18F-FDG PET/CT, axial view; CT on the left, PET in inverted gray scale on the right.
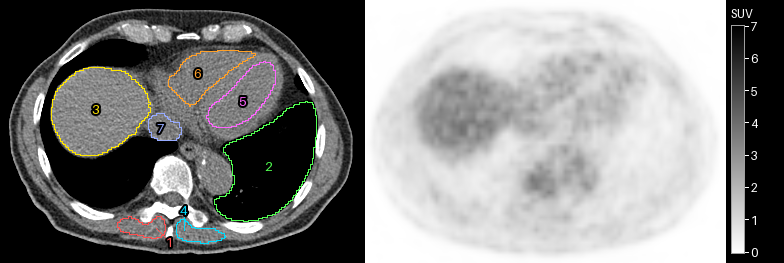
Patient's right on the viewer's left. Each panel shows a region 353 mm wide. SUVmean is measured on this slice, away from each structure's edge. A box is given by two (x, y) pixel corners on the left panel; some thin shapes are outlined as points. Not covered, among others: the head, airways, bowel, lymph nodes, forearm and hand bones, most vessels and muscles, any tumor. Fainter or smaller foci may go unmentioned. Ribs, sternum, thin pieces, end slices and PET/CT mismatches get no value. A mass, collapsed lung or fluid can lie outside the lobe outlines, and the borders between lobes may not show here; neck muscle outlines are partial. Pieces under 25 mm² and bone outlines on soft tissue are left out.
Lower chest and upper abdomen.
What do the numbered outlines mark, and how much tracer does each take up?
1: right deep back muscles, SUVmean 1.0
2: left lower lobe, SUVmean 0.7
3: liver, SUVmean 3.0
4: left deep back muscles, SUVmean 1.1
5: left ventricle, SUVmean 1.8
6: right ventricle, SUVmean 2.0
7: inferior vena cava, SUVmean 2.1
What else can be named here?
Right lower lobe: outline (55, 76) (64, 78) (51, 93) (48, 121) (54, 138) (71, 155) (82, 159) (102, 158) (132, 138) (175, 142) (175, 149) (156, 159) (144, 186) (133, 197) (115, 206) (92, 206) (72, 197) (55, 177) (40, 129) (43, 105); SUVmean 0.8
Right middle lobe: (57, 39)-(144, 77); SUVmean 0.5
Left upper lobe: (296, 76)-(304, 90)
Myocardium: outline (256, 55) (273, 56) (281, 67) (282, 89) (275, 107) (250, 134) (233, 140) (214, 137) (197, 120) (197, 102) (229, 71); SUVmean 1.2
Right atrium: (154, 85)-(188, 121); SUVmean 2.0
Aorta: (197, 153)-(231, 195); SUVmean 2.3
Sternum: (178, 33)-(198, 38)
Vertebrae (parts of two levels): (152, 158)-(191, 198) and (139, 202)-(205, 226) and (166, 227)-(171, 238); SUVmean 2.6
Right ribs: (59, 45)-(82, 64) and (34, 95)-(44, 123) and (39, 148)-(50, 177) and (72, 204)-(113, 218)
Left ribs: (299, 68)-(313, 94) and (316, 125)-(324, 157) and (293, 182)-(310, 207) and (222, 222)-(261, 232)